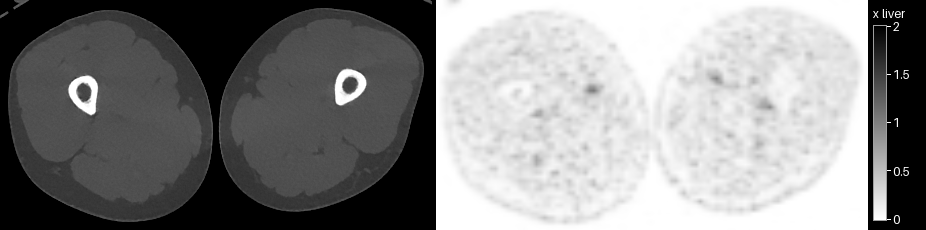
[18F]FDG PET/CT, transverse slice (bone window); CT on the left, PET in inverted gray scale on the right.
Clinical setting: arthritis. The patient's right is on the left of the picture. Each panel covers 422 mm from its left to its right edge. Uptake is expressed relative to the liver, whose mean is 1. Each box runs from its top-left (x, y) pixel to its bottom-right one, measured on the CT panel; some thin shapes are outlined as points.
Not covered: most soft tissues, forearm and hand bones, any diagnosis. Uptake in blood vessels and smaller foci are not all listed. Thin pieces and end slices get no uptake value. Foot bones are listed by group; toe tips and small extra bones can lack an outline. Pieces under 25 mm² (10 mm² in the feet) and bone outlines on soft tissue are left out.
Thigh level.
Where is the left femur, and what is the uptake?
At (334, 66) to (367, 105); mean uptake 0.1 times the liver's.
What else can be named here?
Right femur: (67, 74) to (98, 115); mean uptake 0.1 times the liver's